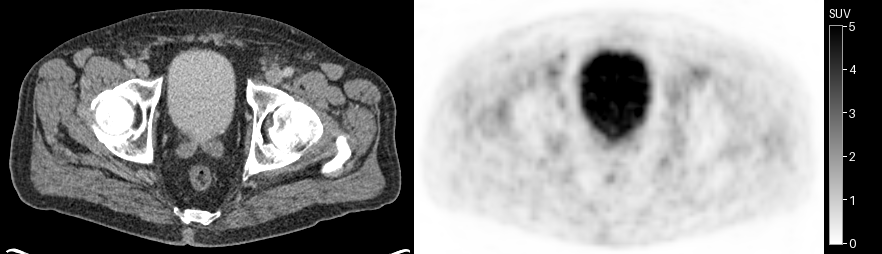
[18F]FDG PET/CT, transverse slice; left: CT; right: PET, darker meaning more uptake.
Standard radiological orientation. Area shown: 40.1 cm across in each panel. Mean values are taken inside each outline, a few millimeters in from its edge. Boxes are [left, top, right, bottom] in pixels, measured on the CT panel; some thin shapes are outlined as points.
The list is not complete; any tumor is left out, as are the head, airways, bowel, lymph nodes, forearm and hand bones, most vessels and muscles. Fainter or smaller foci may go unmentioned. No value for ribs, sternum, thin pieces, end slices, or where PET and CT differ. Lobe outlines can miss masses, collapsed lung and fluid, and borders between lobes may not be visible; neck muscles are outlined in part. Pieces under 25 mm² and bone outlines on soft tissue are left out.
Pelvis.
The bladder is at [172, 54, 234, 122], peak above the display maximum of SUV 5. Left femoral artery at [283, 66, 294, 76]. The right external iliac or femoral artery is at [126, 58, 135, 68]. The left femoral vein is at [266, 69, 283, 83]. Right external iliac or femoral vein at [135, 63, 149, 77]. Left gluteus maximus [226, 167, 380, 227]: mean SUV 0.7. Right gluteus maximus, [33, 155, 166, 222], mean SUV 0.7. Right gluteus medius [35, 89, 71, 159]: mean SUV 1.0. Right gluteus minimus, outline 67,98 75,116 105,150 90,150 69,133 62,120, mean SUV 1.2. Left iliopsoas muscle, [293, 72, 329, 100], mean SUV 1.1. Right iliopsoas muscle, [84, 57, 126, 82], mean SUV 1.1. Left pelvic bone around the acetabulum, [243, 80, 299, 179], mean SUV 1.2. Right pelvic bone around the acetabulum, [93, 77, 162, 163], mean SUV 1.0. The sacrum is at [175, 209, 218, 223], mean SUV 0.6. The left femur is at [269, 101, 323, 154] and [323, 135, 350, 172], mean SUV 0.5. The right femur is at [93, 97, 133, 134], mean SUV 0.5.
On PET there is increased uptake at [168, 52, 233, 136], in or next to the bladder (peak above the display maximum of SUV 5).